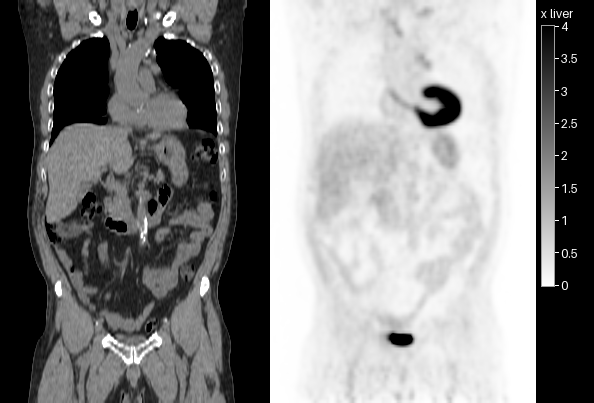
PET/CT with FDG, coronal view; left: CT; right: PET, darker meaning more uptake.
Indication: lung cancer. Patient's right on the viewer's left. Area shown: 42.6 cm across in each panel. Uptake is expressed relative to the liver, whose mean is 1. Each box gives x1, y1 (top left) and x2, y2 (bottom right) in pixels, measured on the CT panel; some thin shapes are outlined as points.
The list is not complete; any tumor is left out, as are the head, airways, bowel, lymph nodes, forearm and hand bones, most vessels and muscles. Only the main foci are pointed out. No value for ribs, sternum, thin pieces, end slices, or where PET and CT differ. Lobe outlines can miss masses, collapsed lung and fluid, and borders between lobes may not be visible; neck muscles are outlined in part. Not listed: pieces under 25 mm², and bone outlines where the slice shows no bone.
The plane lies in the middle of the trunk.
[{"structure": "urinary bladder", "location": "x1=117 y1=334 x2=145 y2=346", "uptake": "peak over 4 x liver, where the scale ends"}, {"structure": "gallbladder", "location": "x1=76 y1=184 x2=89 y2=202"}, {"structure": "liver", "location": "x1=45 y1=125 x2=136 y2=224 and x1=149 y1=134 x2=159 y2=140", "uptake": "mean uptake on this slice 1.0 times the whole liver's mean"}, {"structure": "left lower lobe", "location": "x1=190 y1=122 x2=216 y2=133"}, {"structure": "right lower lobe", "location": "outline 70,116 102,116 105,121 104,124 95,124 94,121 73,121 72,124 64,124 63,127 59,128 58,133 52,137 52,143 50,143 53,122 61,122 62,119 69,119"}, {"structure": "right middle lobe", "location": "x1=53 y1=87 x2=107 y2=121", "uptake": "mean uptake 0.2 times the liver's"}, {"structure": "left upper lobe", "location": "x1=154 y1=37 x2=215 y2=124", "uptake": "mean uptake 0.2 times the liver's"}, {"structure": "right upper lobe", "location": "x1=53 y1=37 x2=109 y2=90", "uptake": "mean uptake 0.2 times the liver's"}, {"structure": "pancreas", "location": "x1=109 y1=191 x2=129 y2=218 and x1=154 y1=169 x2=164 y2=183", "uptake": "mean uptake 0.9 times the liver's"}, {"structure": "stomach", "location": "x1=153 y1=137 x2=188 y2=186", "uptake": "mean uptake 1.1 times the liver's"}, {"structure": "left thyroid lobe", "location": "x1=138 y1=6 x2=143 y2=18"}, {"structure": "right thyroid lobe", "location": "x1=121 y1=3 x2=126 y2=18"}, {"structure": "myocardium", "location": "outline 155,94 173,94 174,97 184,103 187,109 187,118 182,127 175,127 174,130 160,130 159,127 150,127 147,124 144,112 158,125 176,125 182,118 182,109 173,99 158,99 157,102 154,102 152,97", "uptake": "peak over 4 x liver, where the scale ends"}, {"structure": "right atrium", "location": "x1=107 y1=94 x2=141 y2=127", "uptake": "mean uptake 0.7 times the liver's"}, {"structure": "left ventricle", "location": "x1=144 y1=100 x2=181 y2=124", "uptake": "mean uptake 3.8 times the liver's"}, {"structure": "right ventricle", "location": "x1=140 y1=116 x2=146 y2=124"}, {"structure": "aorta", "location": "x1=115 y1=44 x2=146 y2=105 and x1=137 y1=191 x2=146 y2=243", "uptake": "mean uptake 0.7 times the liver's"}, {"structure": "left external iliac or femoral artery", "location": "x1=163 y1=319 x2=168 y2=324"}, {"structure": "right external iliac or femoral artery", "location": "x1=95 y1=319 x2=102 y2=324"}, {"structure": "left external iliac or femoral vein", "location": "x1=163 y1=322 x2=168 y2=330"}, {"structure": "right external iliac or femoral vein", "location": "x1=95 y1=325 x2=102 y2=333"}, {"structure": "inferior vena cava", "location": "x1=120 y1=128 x2=129 y2=136"}, {"structure": "portal and splenic vein", "location": "x1=108 y1=181 x2=125 y2=193 and x1=103 y1=166 x2=106 y2=171 and x1=149 y1=175 x2=152 y2=180"}, {"structure": "pulmonary artery", "location": "x1=138 y1=69 x2=154 y2=93", "uptake": "mean uptake 0.7 times the liver's"}, {"structure": "left iliopsoas", "location": "x1=171 y1=284 x2=200 y2=355", "uptake": "mean uptake 0.5 times the liver's"}, {"structure": "right iliopsoas", "location": "x1=62 y1=297 x2=92 y2=355", "uptake": "mean uptake 0.6 times the liver's"}, {"structure": "left pubic bone", "location": "outline 152,334 157,334 161,343 159,346 153,346 152,349 145,352 136,365 133,347 137,347 138,344 146,344", "uptake": "mean uptake 0.5 times the liver's"}, {"structure": "left ilium", "location": "x1=200 y1=278 x2=208 y2=296"}, {"structure": "right pubic bone", "location": "x1=103 y1=334 x2=132 y2=365", "uptake": "mean uptake 0.7 times the liver's"}, {"structure": "right ilium", "location": "x1=55 y1=281 x2=61 y2=296"}, {"structure": "left clavicle", "location": "x1=163 y1=12 x2=174 y2=27"}, {"structure": "right clavicle", "location": "x1=89 y1=12 x2=99 y2=24"}, {"structure": "right ribs", "location": "x1=92 y1=31 x2=102 y2=36 and x1=73 y1=41 x2=79 y2=46 and x1=59 y1=53 x2=64 y2=61 and x1=51 y1=69 x2=56 y2=77 and x1=48 y1=84 x2=52 y2=96 and x1=48 y1=103 x2=52 y2=111 and x1=48 y1=119 x2=52 y2=130 and x1=44 y1=141 x2=47 y2=152 and x1=42 y1=169 x2=45 y2=180"}, {"structure": "left ribs", "location": "x1=164 y1=34 x2=177 y2=40 and x1=187 y1=41 x2=193 y2=46 and x1=204 y1=53 x2=211 y2=58 and x1=212 y1=66 x2=217 y2=74 and x1=214 y1=81 x2=219 y2=93 and x1=216 y1=103 x2=220 y2=111 and x1=217 y1=122 x2=222 y2=133 and x1=220 y1=144 x2=223 y2=155 and x1=221 y1=169 x2=225 y2=180"}]